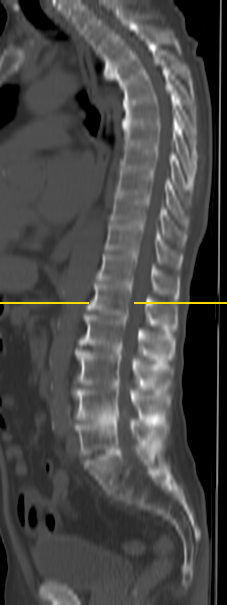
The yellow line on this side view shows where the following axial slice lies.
The line runs through the body of L1.
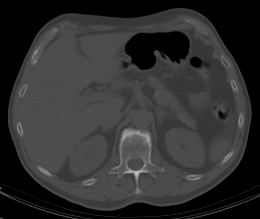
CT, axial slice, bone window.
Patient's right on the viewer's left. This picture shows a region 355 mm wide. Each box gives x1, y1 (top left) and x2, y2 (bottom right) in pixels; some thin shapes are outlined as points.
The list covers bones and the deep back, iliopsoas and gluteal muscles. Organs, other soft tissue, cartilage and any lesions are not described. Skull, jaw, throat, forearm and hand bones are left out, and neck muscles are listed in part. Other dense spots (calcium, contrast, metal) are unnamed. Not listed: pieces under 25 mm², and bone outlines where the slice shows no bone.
The L1 vertebra is at outline 127,132 139,133 150,142 149,160 163,170 156,170 153,173 154,176 148,172 139,173 137,192 133,173 127,172 120,177 117,173 109,173 120,163 119,145 121,138. Left 8th rib at x1=221 y1=55 x2=229 y2=67. The left 9th rib is at x1=231 y1=80 x2=237 y2=91. Left 10th rib: x1=239 y1=113 x2=243 y2=126. Left 11th rib: x1=222 y1=151 x2=233 y2=163. Left 12th rib: x1=185 y1=175 x2=202 y2=179. Right 8th rib: x1=31 y1=55 x2=36 y2=63. Right 9th rib: x1=19 y1=84 x2=26 y2=96. Right 10th rib: x1=17 y1=122 x2=22 y2=136. Right 11th rib at x1=37 y1=166 x2=50 y2=175. The right 12th rib is at x1=82 y1=179 x2=95 y2=185. Left deep back muscles: x1=141 y1=173 x2=192 y2=195. The right deep back muscles are at x1=76 y1=177 x2=132 y2=198.